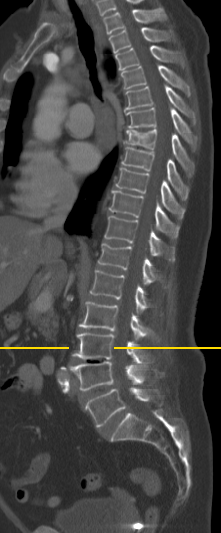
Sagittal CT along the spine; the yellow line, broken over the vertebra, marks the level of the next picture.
Level: L3.
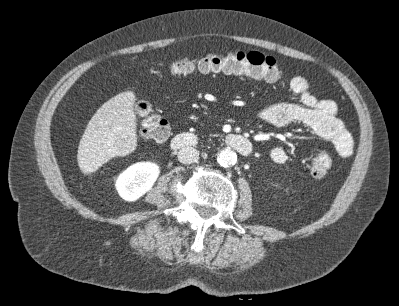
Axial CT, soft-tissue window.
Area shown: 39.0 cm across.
Cross-sectional areas at the third lumbar vertebra:
Subcutaneous fat: 256 cm²
Visceral fat: 274 cm², mean density -99 HU
Skeletal muscle: 116 cm², mean density 23 HU